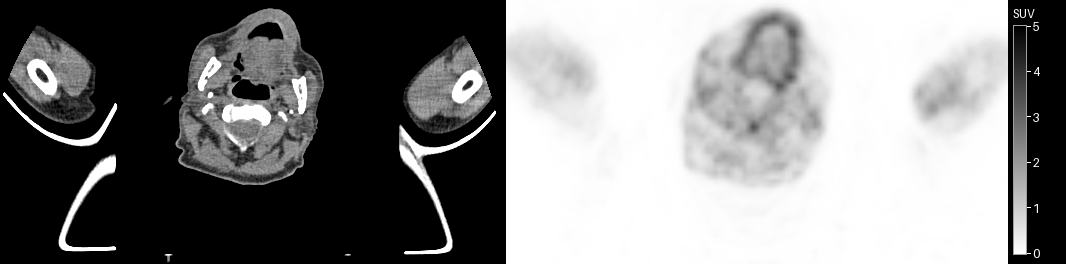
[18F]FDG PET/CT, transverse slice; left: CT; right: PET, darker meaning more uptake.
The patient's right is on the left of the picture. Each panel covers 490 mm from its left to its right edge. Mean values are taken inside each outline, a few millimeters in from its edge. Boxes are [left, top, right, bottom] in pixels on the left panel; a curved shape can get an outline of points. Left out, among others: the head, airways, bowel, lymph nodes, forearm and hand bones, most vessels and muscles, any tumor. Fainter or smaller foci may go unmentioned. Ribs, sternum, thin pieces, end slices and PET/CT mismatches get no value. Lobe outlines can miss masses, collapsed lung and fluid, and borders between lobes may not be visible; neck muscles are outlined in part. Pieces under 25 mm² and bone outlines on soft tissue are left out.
Level of the upper cervical spine.
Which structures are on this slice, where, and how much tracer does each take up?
Left humerus [451, 69, 481, 103]: SUVmean 0.8. Right humerus, [27, 59, 56, 95], SUVmean 0.7. Cervical vertebrae (parts of two levels): [203, 103, 213, 113] and [223, 105, 233, 121] and [234, 106, 262, 119] and [263, 111, 270, 124] and [279, 112, 285, 121] and [229, 135, 247, 150].
There is a focus of increased uptake at the level of the upper neck, over 4 cm in front of the spine, left of the midline (peak SUV 3.4 in this picture), at [281, 25, 290, 65]. Focal uptake at the level of the upper neck, left of the midline, in front of the spine, at [268, 70, 288, 90]: peak SUV 3.4 in this picture. There is a focus of increased uptake at the level of the upper neck, over 4 cm in front of the spine (peak SUV 3.1 in this picture), at [245, 16, 272, 40].